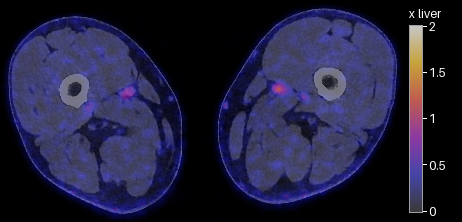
18F-FDG PET/CT, axial slice; fused image.
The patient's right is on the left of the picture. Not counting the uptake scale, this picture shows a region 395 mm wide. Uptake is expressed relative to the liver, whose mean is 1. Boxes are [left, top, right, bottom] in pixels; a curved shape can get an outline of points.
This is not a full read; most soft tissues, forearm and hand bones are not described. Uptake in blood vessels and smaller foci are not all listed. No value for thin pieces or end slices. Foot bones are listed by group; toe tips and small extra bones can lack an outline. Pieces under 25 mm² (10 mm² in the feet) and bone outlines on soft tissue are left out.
Thigh level.
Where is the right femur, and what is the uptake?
At [59, 72, 88, 107]; mean uptake 0.1 times the liver's.
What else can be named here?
Left femur: [314, 66, 346, 100]; mean uptake 0.1 times the liver's